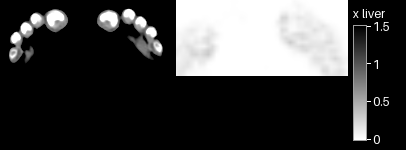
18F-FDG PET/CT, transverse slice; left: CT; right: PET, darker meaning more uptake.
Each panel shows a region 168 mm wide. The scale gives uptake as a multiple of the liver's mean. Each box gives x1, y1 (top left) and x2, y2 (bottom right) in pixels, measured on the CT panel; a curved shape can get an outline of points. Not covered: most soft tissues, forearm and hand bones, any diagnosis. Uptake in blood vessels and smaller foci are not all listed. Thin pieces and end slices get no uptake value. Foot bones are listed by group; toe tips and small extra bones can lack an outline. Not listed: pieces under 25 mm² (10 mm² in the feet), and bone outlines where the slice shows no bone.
Ankle or foot level.
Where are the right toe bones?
At x1=47 y1=11 x2=62 y2=24 and x1=22 y1=23 x2=29 y2=32 and x1=32 y1=14 x2=39 y2=23 and x1=13 y1=34 x2=18 y2=41.
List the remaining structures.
Left toe bones: x1=101 y1=12 x2=116 y2=25 and x1=124 y1=10 x2=133 y2=19 and x1=136 y1=18 x2=144 y2=27 and x1=147 y1=28 x2=154 y2=36 and x1=156 y1=45 x2=159 y2=49